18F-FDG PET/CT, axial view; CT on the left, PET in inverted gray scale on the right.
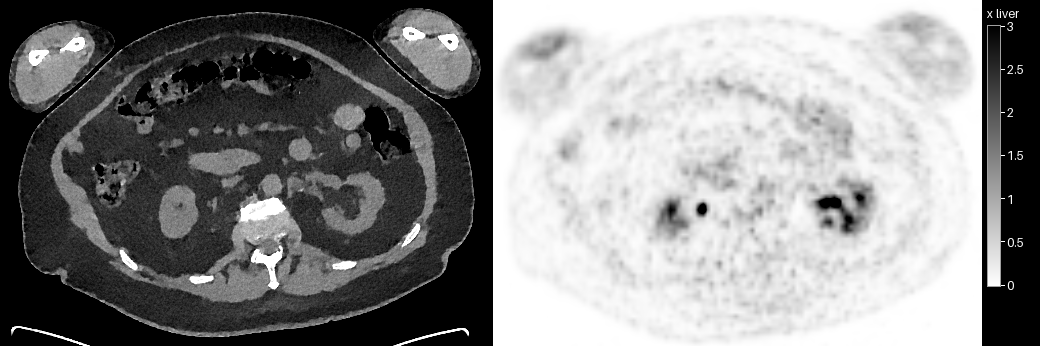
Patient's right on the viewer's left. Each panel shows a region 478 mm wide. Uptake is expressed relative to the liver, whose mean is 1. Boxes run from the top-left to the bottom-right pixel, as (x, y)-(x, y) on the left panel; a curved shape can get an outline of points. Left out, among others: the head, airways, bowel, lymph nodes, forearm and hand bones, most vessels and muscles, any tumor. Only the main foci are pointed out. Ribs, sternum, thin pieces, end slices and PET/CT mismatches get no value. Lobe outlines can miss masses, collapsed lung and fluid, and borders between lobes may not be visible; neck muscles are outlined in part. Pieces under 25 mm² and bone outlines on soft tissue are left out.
The slice passes through the abdomen.
Anatomy and uptake:
- Left kidney: (323, 172)-(385, 233); mean uptake 1.5 times the liver's
- Right kidney: (158, 186)-(197, 237); mean uptake 1.2 times the liver's
- Aorta: (261, 174)-(282, 194); mean uptake 0.9 times the liver's
- Inferior vena cava: (221, 175)-(239, 187)
- Left deep back muscles: (279, 253)-(336, 292); mean uptake 0.3 times the liver's
- Right deep back muscles: (208, 266)-(267, 299); mean uptake 0.4 times the liver's
- Left psoas: (289, 223)-(299, 238)
- Right psoas: (233, 227)-(241, 248)
- Vertebrae (parts of two levels): (241, 200)-(285, 222) and (278, 244)-(283, 251) and (252, 249)-(259, 262) and (257, 252)-(282, 288); mean uptake 0.8 times the liver's
- Right ribs: (120, 249)-(136, 268) and (189, 276)-(212, 283)
- Left ribs: (403, 223)-(419, 245) and (333, 261)-(356, 269)
Increased uptake in or close to the left kidney lies at (324, 196)-(362, 231), (332, 219)-(338, 224) and (362, 192)-(371, 205); brightest of these: peak over 3 x liver, where the scale ends. Increased uptake in or close to the right kidney lies at (173, 203)-(183, 220); peak over 3 x liver, where the scale ends.
Further areas of uptake in the abdomen or pelvis: (204, 203)-(213, 214); peak over 3 x liver, where the scale ends.